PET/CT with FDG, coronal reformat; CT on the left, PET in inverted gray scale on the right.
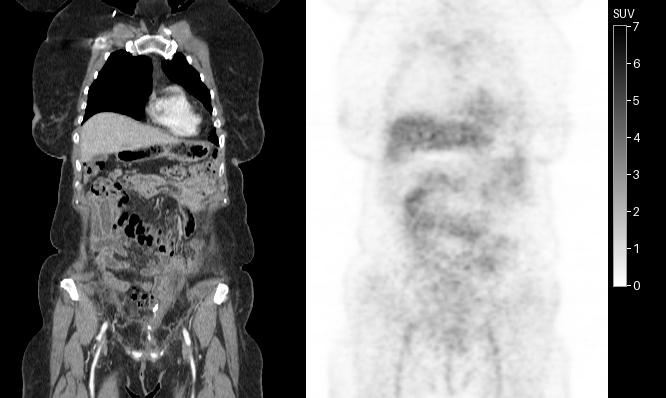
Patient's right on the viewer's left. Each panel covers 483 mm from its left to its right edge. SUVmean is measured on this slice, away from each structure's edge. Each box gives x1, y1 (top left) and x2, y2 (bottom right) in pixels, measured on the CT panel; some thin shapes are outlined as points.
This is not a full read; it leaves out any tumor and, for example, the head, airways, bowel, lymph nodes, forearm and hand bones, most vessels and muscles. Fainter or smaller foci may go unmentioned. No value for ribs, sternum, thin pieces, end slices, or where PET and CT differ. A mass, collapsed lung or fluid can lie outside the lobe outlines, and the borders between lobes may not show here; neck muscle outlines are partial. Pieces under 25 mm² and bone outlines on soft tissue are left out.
The plane lies in the front part of the trunk.
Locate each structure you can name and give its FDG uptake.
[{"structure": "gallbladder", "location": "x1=89 y1=154 x2=107 y2=162", "uptake": "SUVmean about 1.5"}, {"structure": "liver", "location": "x1=80 y1=113 x2=180 y2=162", "uptake": "SUVmean about 3.0"}, {"structure": "right middle lobe", "location": "x1=84 y1=84 x2=149 y2=119", "uptake": "SUVmean about 0.7"}, {"structure": "left upper lobe", "location": "outline 178,53 182,54 186,63 195,69 201,83 208,90 211,112 205,108 201,100 189,93 180,83 173,82 164,72 162,68 163,62 166,60 168,62 and x1=209 y1=130 x2=217 y2=144", "uptake": "SUVmean about 0.6"}, {"structure": "right upper lobe", "location": "x1=91 y1=51 x2=151 y2=89", "uptake": "SUVmean about 0.6"}, {"structure": "stomach", "location": "x1=116 y1=141 x2=209 y2=162", "uptake": "SUVmean about 1.1"}, {"structure": "right ventricle", "location": "x1=152 y1=88 x2=200 y2=136", "uptake": "SUVmean about 2.1"}, {"structure": "left external iliac or femoral artery", "location": "x1=183 y1=329 x2=189 y2=343"}, {"structure": "right external iliac or femoral artery", "location": "x1=97 y1=321 x2=107 y2=341"}, {"structure": "left femoral vein", "location": "x1=182 y1=342 x2=185 y2=348"}, {"structure": "right femoral vein", "location": "x1=103 y1=336 x2=105 y2=346"}, {"structure": "left iliopsoas", "location": "x1=194 y1=291 x2=215 y2=346", "uptake": "SUVmean about 1.0"}, {"structure": "right iliopsoas", "location": "x1=76 y1=295 x2=97 y2=344", "uptake": "SUVmean about 1.1"}, {"structure": "left ilium", "location": "x1=214 y1=283 x2=227 y2=303", "uptake": "SUVmean about 1.2"}, {"structure": "left pubic bone near the pubic tubercle", "location": "x1=150 y1=353 x2=156 y2=358"}, {"structure": "right ilium", "location": "x1=61 y1=278 x2=77 y2=299", "uptake": "SUVmean about 1.1"}, {"structure": "right pubic bone near the pubic tubercle", "location": "x1=132 y1=351 x2=140 y2=358"}, {"structure": "left clavicle", "location": "x1=164 y1=30 x2=168 y2=33"}, {"structure": "sternum", "location": "x1=134 y1=36 x2=168 y2=57"}, {"structure": "right ribs", "location": "x1=125 y1=43 x2=126 y2=50 and x1=105 y1=53 x2=108 y2=59 and x1=94 y1=71 x2=97 y2=78 and x1=84 y1=86 x2=88 y2=95 and x1=82 y1=103 x2=85 y2=108 and x1=78 y1=116 x2=82 y2=123 and x1=73 y1=133 x2=77 y2=142 and x1=76 y1=161 x2=79 y2=170"}, {"structure": "left ribs", "location": "x1=173 y1=43 x2=176 y2=52 and x1=186 y1=56 x2=190 y2=63 and x1=199 y1=73 x2=203 y2=82 and x1=210 y1=90 x2=213 y2=98 and x1=213 y1=107 x2=215 y2=115 and x1=214 y1=120 x2=219 y2=127 and x1=218 y1=135 x2=223 y2=147 and x1=219 y1=163 x2=222 y2=175"}]